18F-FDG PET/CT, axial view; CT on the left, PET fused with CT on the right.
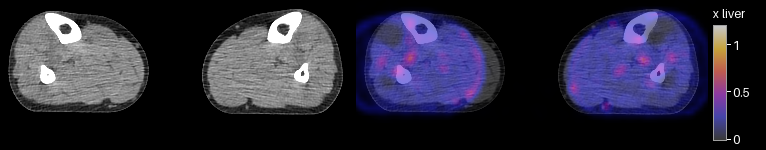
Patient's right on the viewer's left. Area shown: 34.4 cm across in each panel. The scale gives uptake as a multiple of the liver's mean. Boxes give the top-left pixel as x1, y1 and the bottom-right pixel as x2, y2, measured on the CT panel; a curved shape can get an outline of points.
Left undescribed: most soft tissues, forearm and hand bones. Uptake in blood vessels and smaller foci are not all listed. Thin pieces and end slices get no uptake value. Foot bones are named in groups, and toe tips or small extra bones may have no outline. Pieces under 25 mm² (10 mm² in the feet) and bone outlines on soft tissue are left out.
Lower legs.
[{"structure": "left fibula", "location": "x1=294 y1=63 x2=308 y2=82"}, {"structure": "right fibula", "location": "x1=40 y1=65 x2=55 y2=83"}, {"structure": "left tibia", "location": "x1=267 y1=11 x2=301 y2=44", "uptake": "about 0.2 x liver"}, {"structure": "right tibia", "location": "x1=45 y1=13 x2=81 y2=44", "uptake": "about 0.3 x liver"}]